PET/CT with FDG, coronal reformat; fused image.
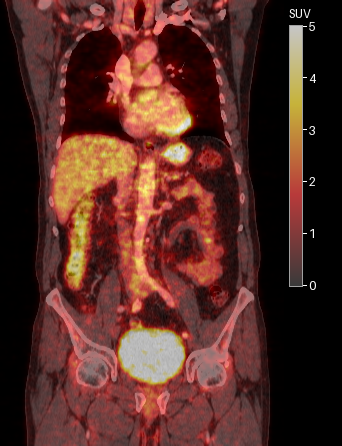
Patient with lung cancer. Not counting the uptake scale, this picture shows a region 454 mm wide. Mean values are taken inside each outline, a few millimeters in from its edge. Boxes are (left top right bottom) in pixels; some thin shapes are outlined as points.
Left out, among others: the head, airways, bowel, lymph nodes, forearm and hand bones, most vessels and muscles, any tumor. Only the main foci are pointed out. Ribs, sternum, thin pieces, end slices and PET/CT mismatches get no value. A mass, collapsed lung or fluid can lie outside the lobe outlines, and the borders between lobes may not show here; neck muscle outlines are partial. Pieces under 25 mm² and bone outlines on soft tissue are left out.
The plane lies in the middle of the trunk.
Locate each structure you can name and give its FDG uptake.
Outlined structures:
- Left adrenal gland: (162 180 168 196)
- Urinary bladder: (118 335 183 383); peak above SUV 5, the top of the scale
- Liver: (52 135 120 224) and (131 154 136 168); SUVmean 2.8
- Left lower lobe: (182 126 227 143)
- Right lower lobe: (62 120 130 141); SUVmean 0.4
- Right middle lobe: (64 88 117 130); SUVmean 0.7
- Left upper lobe: (158 24 222 128); SUVmean 0.6
- Right upper lobe: (65 28 120 96); SUVmean 0.5
- Pancreas: (172 172 182 179)
- Stomach: (162 142 191 166); SUVmean 4.1
- Left thyroid lobe: (143 0 153 27); SUVmean 1.9
- Right thyroid lobe: (122 0 132 23); SUVmean 1.9
- Myocardium: outline 176,97 182,97 185,101 185,106 189,111 190,123 185,132 179,136 169,138 162,134 163,131 175,129 182,121 179,107 174,102; SUVmean 3.8
- Left atrium: (132 94 173 130); SUVmean 2.6
- Right atrium: (124 114 142 134); SUVmean 1.8
- Left ventricle: (162 103 181 130); SUVmean 2.8
- Aorta: (134 159 154 276) and (135 41 156 65); SUVmean 2.4
- Left iliac artery: outline 146,277 151,277 160,287 169,292 173,300 171,306 166,303 164,298 158,293 158,290 146,280 and (182 332 187 338); SUVmean 1.8
- Right iliac artery: (131 298 140 312) and (117 305 123 310)
- Left common iliac vein: (138 285 152 297)
- Left external iliac vein: (186 337 190 346)
- Right common iliac vein: (127 287 137 299); SUVmean 1.6
- Right iliac vein: (112 326 118 340)
- Inferior vena cava: (116 142 132 209) and (117 216 136 280) and (124 127 143 136); SUVmean 2.1
- Portal and splenic vein: (166 176 171 181) and (101 169 106 173)
- Pulmonary artery: (132 66 161 85); SUVmean 2.1
- Left gluteus medius: (243 305 257 363); SUVmean 0.7
- Right gluteus medius: (40 319 55 359); SUVmean 0.7
- Left gluteus minimus: (232 319 245 370); SUVmean 0.8
- Right gluteus minimus: (54 315 68 361); SUVmean 0.9
- Left iliopsoas: outline 167,272 178,277 187,287 202,322 215,319 231,303 235,296 231,318 227,320 208,346 202,346 201,348 192,346 190,332 168,286 and (213 379 235 415); SUVmean 0.7
- Right iliopsoas: (64 274 118 346) and (68 388 87 413); SUVmean 0.8
- Left ilium and acetabulum: outline 241,287 253,294 253,299 250,299 235,317 226,349 226,361 207,361 201,365 197,372 196,370 194,371 191,381 188,381 186,379 186,360 188,356 193,350 206,349 214,344 225,324 233,316; SUVmean 1.0
- Left pubic bone: (157 390 168 413); SUVmean 1.6
- Right ilium and acetabulum: outline 52,289 57,290 67,314 81,330 81,333 94,343 108,347 114,352 116,360 114,381 109,368 107,370 102,364 95,361 82,361 76,355 65,320 46,301 46,296; SUVmean 1.0
- Right pubic bone: (134 392 145 411); SUVmean 1.2
- Left clavicle: (172 0 185 8)
- Right clavicle: (90 4 103 14); SUVmean 1.0
- Left femur: (196 360 225 389); SUVmean 0.6
- Right femur: (76 356 107 387); SUVmean 0.6
- Right humerus: (38 0 50 8)
- Right ribs: (92 24 102 29) and (76 34 83 40) and (65 51 70 57) and (61 64 67 72) and (60 79 65 87) and (60 97 64 106) and (60 114 64 125) and (56 137 60 149) and (51 167 53 177) and (49 197 51 205) and (52 227 57 235)
- Left ribs: (174 17 181 23) and (191 28 199 36) and (207 43 213 51) and (213 58 220 68) and (216 75 221 83) and (219 94 223 102) and (221 111 225 121) and (224 131 231 145) and (235 163 240 173) and (240 193 243 201) and (238 225 241 229)
There is also increased uptake at (73 253 79 259) and (72 266 76 271) (brightest of these: peak SUV 4.9 in this picture), outside the named organs.